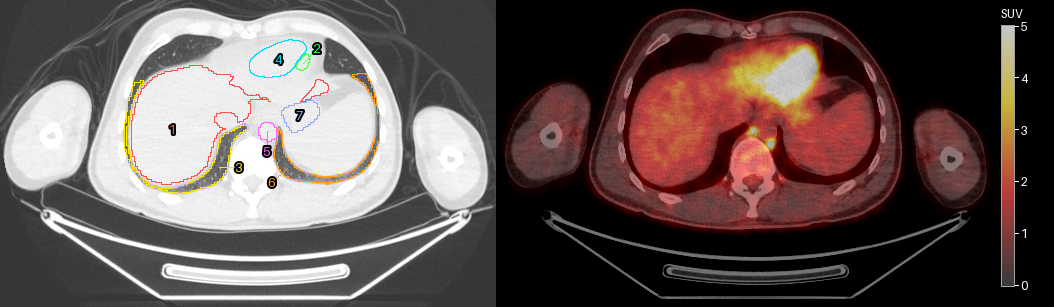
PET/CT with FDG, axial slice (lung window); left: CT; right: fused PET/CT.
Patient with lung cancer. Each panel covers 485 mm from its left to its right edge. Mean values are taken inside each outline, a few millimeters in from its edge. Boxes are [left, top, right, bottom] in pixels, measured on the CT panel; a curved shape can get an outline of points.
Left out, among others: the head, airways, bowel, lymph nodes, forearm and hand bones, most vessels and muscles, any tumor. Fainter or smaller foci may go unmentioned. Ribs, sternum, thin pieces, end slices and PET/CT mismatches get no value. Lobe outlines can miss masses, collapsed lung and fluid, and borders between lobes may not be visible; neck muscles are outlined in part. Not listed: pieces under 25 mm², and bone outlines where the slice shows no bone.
Lower chest and upper abdomen.
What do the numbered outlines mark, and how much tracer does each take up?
1: liver, mean SUV 1.9
2: heart muscle, peak above the display maximum of SUV 5
3: lower lobe of the right lung
4: right ventricle, mean SUV 3.2
5: aorta
6: lower lobe of the left lung
7: stomach with its contents, mean SUV 2.6
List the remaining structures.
Middle lobe of the right lung: [134, 34, 222, 81]; mean SUV 0.3
Upper lobe of the left lung: [323, 39, 365, 75]; mean SUV 0.3
Spleen: [286, 93, 371, 172]; mean SUV 1.5
IVC: [215, 113, 236, 127]
Left paraspinal muscles: [259, 189, 328, 218]; mean SUV 0.7
Right paraspinal muscles: [187, 192, 247, 218]; mean SUV 0.7
Left humerus: [440, 147, 461, 170]; mean SUV 0.2
Right humerus: [40, 122, 61, 147]; mean SUV 0.3
Sternum: [242, 32, 254, 37]
Vertebrae (parts of two levels): [231, 138, 274, 188] and outline 270,187 272,187 271,190 261,195 256,201 256,216 248,216 249,202 234,188 253,195; mean SUV 1.9
Right ribs: [146, 38, 164, 54] and [124, 80, 131, 98] and [118, 113, 124, 132] and [119, 144, 125, 161] and [130, 174, 143, 191] and [159, 194, 180, 202]
Left ribs: [365, 65, 375, 81] and [377, 97, 384, 115] and [380, 127, 385, 142] and [369, 156, 378, 173] and [334, 182, 353, 194]
Focal uptake in the chest, left of the midline, next to the lower lobe of the left lung and the aorta, at [267, 140, 274, 149]: peak above the display maximum of SUV 5. A focus of increased uptake lies in the chest, near the midline, next to the aorta and the spine, at [248, 128, 256, 135]; peak above the display maximum of SUV 5.